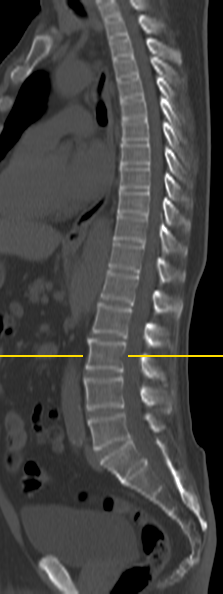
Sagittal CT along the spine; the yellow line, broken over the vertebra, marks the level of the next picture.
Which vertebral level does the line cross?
The line crosses the L3 vertebral body.
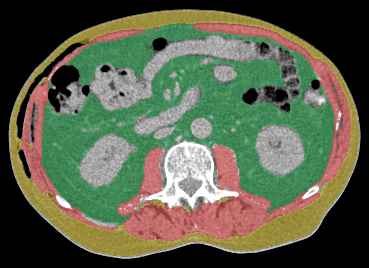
Transverse CT slice, soft-tissue window, with three tissues tinted.
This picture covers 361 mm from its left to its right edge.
Tissue areas on this L3 slice:
Yellow: subcutaneous fat, 107 cm²
Green: visceral fat, 239 cm²
Red: skeletal muscle, 121 cm²